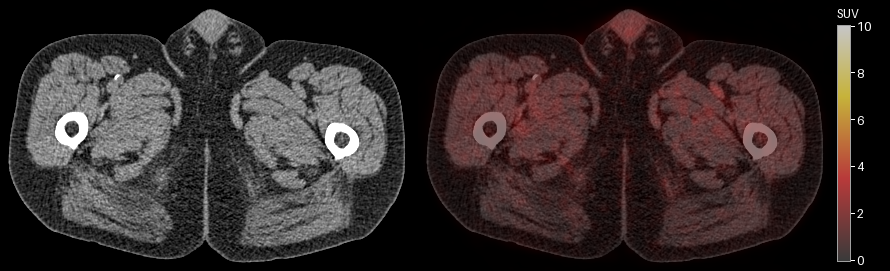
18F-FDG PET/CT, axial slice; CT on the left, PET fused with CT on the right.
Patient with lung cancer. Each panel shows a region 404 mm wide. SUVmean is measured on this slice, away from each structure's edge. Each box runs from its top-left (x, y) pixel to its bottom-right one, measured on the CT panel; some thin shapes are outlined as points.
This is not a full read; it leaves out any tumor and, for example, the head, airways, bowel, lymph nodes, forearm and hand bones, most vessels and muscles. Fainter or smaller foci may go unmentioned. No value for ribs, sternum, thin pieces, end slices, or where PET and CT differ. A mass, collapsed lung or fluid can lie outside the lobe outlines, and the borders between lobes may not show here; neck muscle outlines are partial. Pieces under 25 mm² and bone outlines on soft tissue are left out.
Upper thighs.
Left gluteus maximus, (249, 175) to (345, 242), SUVmean 0.7. Right gluteus maximus, (66, 171) to (165, 238), SUVmean 0.6. Left femur (325, 122) to (358, 159): SUVmean 1.1. The right femur is at (55, 111) to (88, 148), SUVmean 0.8.